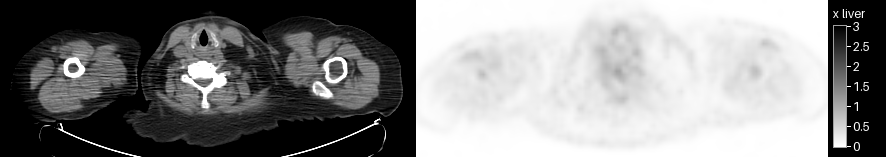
18F-FDG PET/CT, axial slice; left: CT; right: PET, darker meaning more uptake.
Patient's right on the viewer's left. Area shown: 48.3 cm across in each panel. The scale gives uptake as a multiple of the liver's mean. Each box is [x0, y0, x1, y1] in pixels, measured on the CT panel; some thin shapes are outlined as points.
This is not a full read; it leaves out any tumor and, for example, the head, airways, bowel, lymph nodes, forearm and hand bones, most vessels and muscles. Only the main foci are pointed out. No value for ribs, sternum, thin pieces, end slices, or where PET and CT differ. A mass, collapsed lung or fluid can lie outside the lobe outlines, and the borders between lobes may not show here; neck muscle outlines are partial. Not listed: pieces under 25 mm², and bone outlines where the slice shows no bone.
The slice passes through the middle of the neck.
Anatomy and uptake:
Left deep back muscles (part): [210, 89, 233, 108]; mean uptake 0.4 times the liver's
Right deep back muscles (part): [176, 86, 197, 105]; mean uptake 0.3 times the liver's
Left humerus: [324, 57, 347, 82]; mean uptake 0.5 times the liver's
Right humerus: [64, 57, 83, 77]; mean uptake 0.5 times the liver's
Left scapula: [314, 82, 330, 96]
Cervical vertebrae (parts of two levels): [188, 61, 210, 74] and outline 211,65 218,67 214,71 217,75 229,73 224,76 225,82 221,86 213,87 206,94 208,106 203,107 202,91 182,80 182,76 186,75 200,87 207,87 213,81 212,77 193,77 189,71 202,75